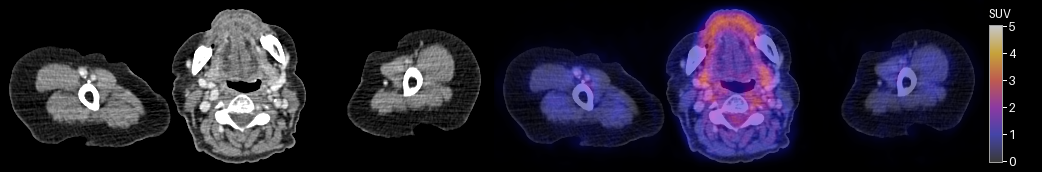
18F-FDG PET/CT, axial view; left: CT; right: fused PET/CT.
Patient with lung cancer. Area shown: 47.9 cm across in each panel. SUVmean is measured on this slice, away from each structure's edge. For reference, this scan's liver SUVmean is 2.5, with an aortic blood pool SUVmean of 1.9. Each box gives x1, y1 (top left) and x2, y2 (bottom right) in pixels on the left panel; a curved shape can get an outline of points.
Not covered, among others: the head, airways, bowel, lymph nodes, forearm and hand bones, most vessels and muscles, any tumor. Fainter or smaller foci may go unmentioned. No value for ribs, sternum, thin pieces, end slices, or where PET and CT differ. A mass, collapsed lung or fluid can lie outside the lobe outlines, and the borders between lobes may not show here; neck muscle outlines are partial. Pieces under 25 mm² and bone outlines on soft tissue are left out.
Level of the middle cervical spine.
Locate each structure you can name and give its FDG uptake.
The left humerus is at x1=403 y1=67 x2=422 y2=96, SUVmean 0.8. The right humerus is at x1=78 y1=83 x2=98 y2=110, SUVmean 0.8. The cervical vertebra is at x1=215 y1=95 x2=253 y2=129 and x1=217 y1=102 x2=223 y2=108 and x1=248 y1=115 x2=268 y2=126, SUVmean 1.3.